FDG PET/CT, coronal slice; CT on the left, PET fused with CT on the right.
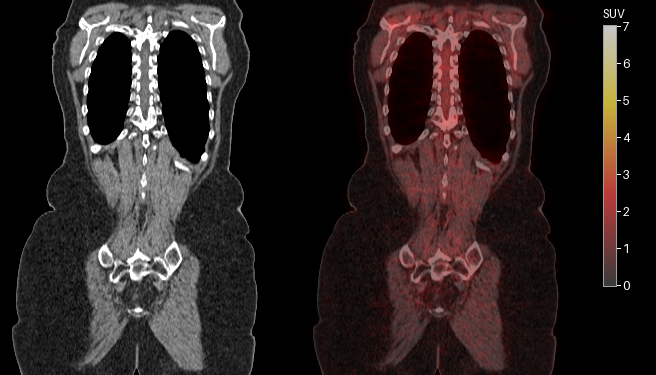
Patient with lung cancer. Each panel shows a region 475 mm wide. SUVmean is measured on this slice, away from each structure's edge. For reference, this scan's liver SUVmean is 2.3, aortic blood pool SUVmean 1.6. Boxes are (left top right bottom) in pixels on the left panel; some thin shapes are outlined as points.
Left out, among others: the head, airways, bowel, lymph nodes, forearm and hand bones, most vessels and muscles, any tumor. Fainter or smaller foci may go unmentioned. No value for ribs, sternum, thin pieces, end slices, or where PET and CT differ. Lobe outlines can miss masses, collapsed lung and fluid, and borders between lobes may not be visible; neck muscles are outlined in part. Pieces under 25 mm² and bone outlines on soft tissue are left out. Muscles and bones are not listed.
The plane lies in the back part of the trunk.
Left lower lobe (157 47 208 160): SUVmean about 0.3, well below the liver. Right lower lobe, (87 52 130 143), SUVmean about 0.3, well below the liver. The left upper lobe is at (161 30 200 61), SUVmean about 0.5, well below the liver. The right upper lobe is at (96 34 130 57), SUVmean about 0.5, well below the liver.